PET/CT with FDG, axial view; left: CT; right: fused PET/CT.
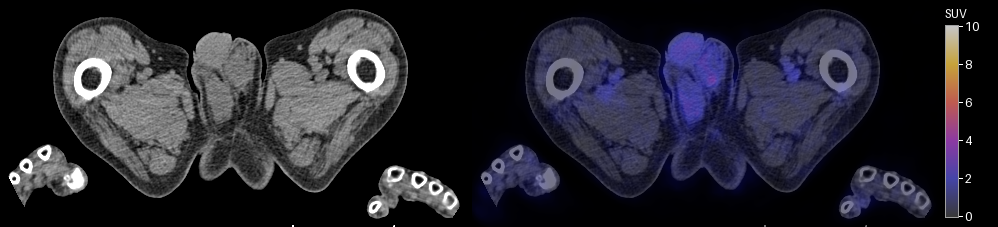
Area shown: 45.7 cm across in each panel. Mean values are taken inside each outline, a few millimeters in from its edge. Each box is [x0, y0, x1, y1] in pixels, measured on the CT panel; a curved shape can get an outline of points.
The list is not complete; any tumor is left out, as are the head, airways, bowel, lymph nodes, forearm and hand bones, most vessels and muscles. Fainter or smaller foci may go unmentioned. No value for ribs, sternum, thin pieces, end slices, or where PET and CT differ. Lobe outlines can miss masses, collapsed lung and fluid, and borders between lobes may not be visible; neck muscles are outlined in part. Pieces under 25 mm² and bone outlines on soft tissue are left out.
Upper thighs.
| Structure | Location | Uptake |
|---|---|---|
| left gluteus maximus | outline 360,106 365,109 365,119 348,144 331,157 329,151 335,134 | SUVmean 0.5 |
| right gluteus maximus | [109, 138, 123, 153] and [98, 125, 106, 134] | - |
| left femur | [347, 49, 384, 92] | SUVmean 0.5 |
| right femur | [74, 58, 111, 100] | SUVmean 0.4 |